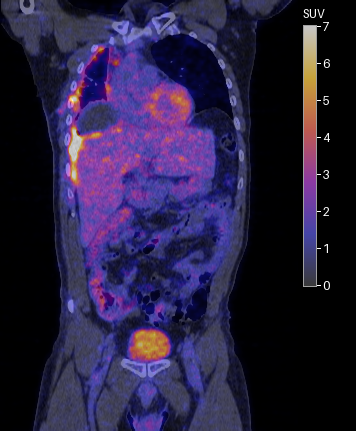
FDG PET/CT, coronal view; PET fused with CT.
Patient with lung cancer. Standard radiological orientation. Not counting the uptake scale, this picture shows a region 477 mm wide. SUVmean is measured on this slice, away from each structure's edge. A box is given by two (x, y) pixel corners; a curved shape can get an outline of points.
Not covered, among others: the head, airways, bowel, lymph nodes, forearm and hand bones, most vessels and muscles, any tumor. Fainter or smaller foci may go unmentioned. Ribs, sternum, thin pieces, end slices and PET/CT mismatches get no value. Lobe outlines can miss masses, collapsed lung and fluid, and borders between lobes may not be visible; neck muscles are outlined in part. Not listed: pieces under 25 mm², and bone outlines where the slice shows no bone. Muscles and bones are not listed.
The plane lies in the front part of the trunk.
The urinary bladder is at (127, 332)-(169, 361), peak SUV 6.4 in this picture. The gallbladder is at (122, 184)-(130, 196). Liver, (72, 127)-(214, 246), SUVmean 2.4 outside the focus. Left lower lobe at (216, 97)-(231, 117). The right middle lobe is at (80, 84)-(105, 108). Left upper lobe, (151, 36)-(227, 111), SUVmean 0.5. The right upper lobe is at (80, 49)-(107, 91), SUVmean 1.2. Pancreas, (136, 180)-(172, 207), SUVmean 1.5. Stomach, (169, 176)-(210, 200), SUVmean 2.0. The myocardium is at outline (164, 81) (179, 82) (188, 90) (193, 99) (193, 111) (182, 125) (161, 125) (151, 117) (147, 110) (147, 103) (150, 103) (161, 116) (173, 122) (180, 120) (185, 115) (188, 106) (187, 99) (177, 87) (170, 85) (157, 93) (151, 91) (154, 84), SUVmean 2.9. Right atrium (108, 84)-(137, 125): SUVmean 1.8. The left ventricle is at (147, 86)-(187, 121), SUVmean 3.2. Right ventricle, (137, 103)-(160, 128), SUVmean 2.1. The aorta is at (122, 54)-(144, 96), SUVmean 1.7. Left external iliac or femoral artery: outline (187, 339) (193, 347) (193, 357) (198, 367) (198, 378) (195, 378) (194, 376) (192, 358) (185, 346) (184, 341). Right external iliac or femoral artery: (105, 334)-(111, 344). Left femoral vein, (181, 349)-(193, 376), SUVmean 1.0. Right external iliac or femoral vein: (101, 341)-(114, 374). The portal and splenic vein is at (138, 178)-(149, 186) and (145, 154)-(153, 160). The main pulmonary artery is at (141, 66)-(156, 85), SUVmean 1.5.
An area of increased uptake lies at the edge of the liver, covering (68, 126)-(100, 183); peak above SUV 7, the top of the scale. There is a focus of increased uptake in the chest, right of the midline, next to the right middle lobe and the right upper lobe (peak above SUV 7, the top of the scale), at (68, 81)-(84, 110). A focus of increased uptake lies in the chest, right of the midline, next to the right upper lobe and a right rib, at (91, 47)-(103, 61); peak SUV 5.5 in this picture. Focal uptake in the chest, right of the midline, at (112, 60)-(118, 65): peak SUV 4.9 in this picture.